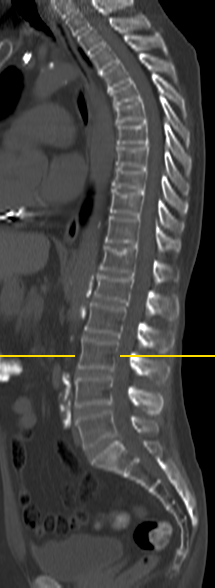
Sagittal CT along the spine; the yellow line, broken over the vertebra, marks the level of the next picture.
Level: L3.
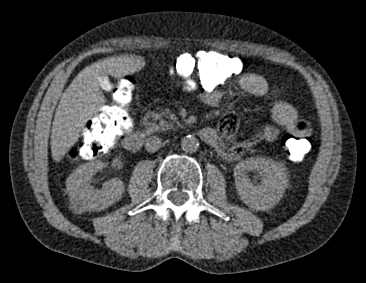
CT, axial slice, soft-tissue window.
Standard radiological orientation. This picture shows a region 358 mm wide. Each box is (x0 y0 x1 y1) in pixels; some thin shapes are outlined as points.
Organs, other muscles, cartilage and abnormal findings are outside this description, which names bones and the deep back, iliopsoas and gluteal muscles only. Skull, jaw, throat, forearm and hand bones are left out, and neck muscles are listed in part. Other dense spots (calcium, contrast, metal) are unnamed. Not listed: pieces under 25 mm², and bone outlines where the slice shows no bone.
Part of L2 at (186 213 191 220). L3: outline 175,154 191,157 197,162 202,173 200,193 203,200 222,211 228,220 206,209 197,214 199,221 193,220 188,209 176,218 171,207 166,207 160,217 156,217 156,210 152,207 129,213 156,192 161,164 166,157. The left paraspinal muscles are at (183 216 242 257). The right paraspinal muscles are at (107 214 171 255). Left psoas muscle at (206 165 226 204). Right psoas muscle at (129 161 152 200).